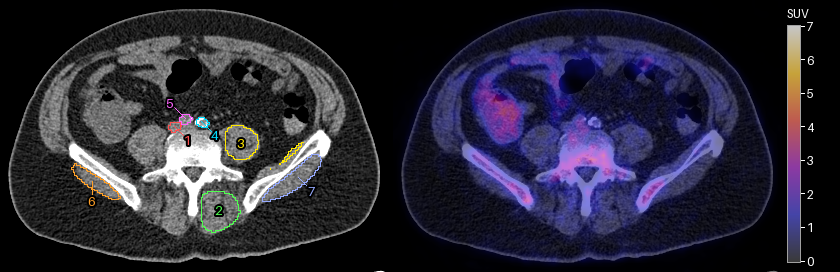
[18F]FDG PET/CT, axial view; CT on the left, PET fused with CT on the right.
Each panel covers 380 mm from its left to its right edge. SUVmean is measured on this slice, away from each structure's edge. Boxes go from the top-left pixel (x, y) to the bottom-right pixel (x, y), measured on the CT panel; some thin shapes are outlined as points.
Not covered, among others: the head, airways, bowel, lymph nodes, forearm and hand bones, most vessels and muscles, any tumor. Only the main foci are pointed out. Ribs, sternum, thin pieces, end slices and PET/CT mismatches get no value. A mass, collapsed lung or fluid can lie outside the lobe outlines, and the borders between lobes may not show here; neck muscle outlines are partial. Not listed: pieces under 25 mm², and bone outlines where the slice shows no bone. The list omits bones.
The slice passes through the pelvis.
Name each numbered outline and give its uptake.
1: right common iliac vein
2: left paraspinal muscles, mean SUV 0.7
3: left iliopsoas muscle, mean SUV 0.8
4: left common iliac artery
5: right common iliac artery
6: right gluteus medius, mean SUV 0.8
7: left gluteus medius, mean SUV 0.6
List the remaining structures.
Left common iliac vein: (182, 123) to (193, 130)
Right paraspinal muscles: (144, 188) to (187, 230); mean SUV 0.8
Right psoas muscle: (128, 125) to (164, 162); mean SUV 0.8
Right iliacus muscle: (108, 165) to (124, 175)